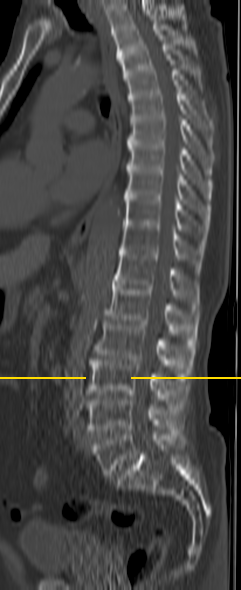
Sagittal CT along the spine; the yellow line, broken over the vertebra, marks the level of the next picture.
Level: L3.
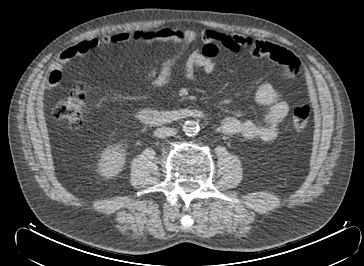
Axial CT, soft-tissue window.
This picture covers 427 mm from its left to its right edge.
Tissue areas on this L3 slice:
Subcutaneous fat: 198 cm², mean density -95 HU
Visceral fat: 358 cm², mean density -102 HU
Skeletal muscle: 189 cm², mean density 11 HU